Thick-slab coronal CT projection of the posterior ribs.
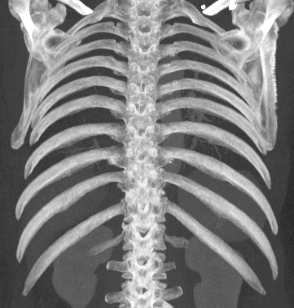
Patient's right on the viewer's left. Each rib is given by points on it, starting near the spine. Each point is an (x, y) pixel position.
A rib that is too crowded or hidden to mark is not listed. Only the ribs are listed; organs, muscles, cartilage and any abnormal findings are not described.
Right 1st rib: (116, 4) (95, 10)
Left 1st rib: (174, 3) (194, 10)
Right 2nd rib: (115, 15) (73, 29)
Left 2nd rib: (173, 15) (215, 27)
Right 3rd rib: (115, 29) (94, 28)
Left 3rd rib: (173, 29) (194, 31)
Right 4th rib: (115, 46) (94, 45) (73, 54)
Left 4th rib: (173, 49) (194, 47) (215, 56)
Right 5th rib: (114, 65) (94, 61) (72, 68)
Left 5th rib: (173, 66) (193, 66) (214, 72)
Right 6th rib: (113, 83) (92, 80) (71, 87)
Left 6th rib: (171, 87) (192, 83) (212, 89)
Right 7th rib: (112, 104) (91, 101) (70, 107)
Left 7th rib: (170, 105) (191, 102) (211, 107)
Right 8th rib: (111, 131) (90, 130) (70, 136)
Left 8th rib: (169, 129) (190, 127) (211, 134)
Right 9th rib: (112, 155) (91, 156) (71, 165)
Left 9th rib: (170, 154) (191, 157) (213, 167)
Right 10th rib: (113, 176) (93, 183) (73, 195)
Left 10th rib: (172, 178) (193, 187) (214, 203)
Right 11th rib: (115, 210) (94, 221) (73, 236)
Left 11th rib: (173, 209) (194, 226) (214, 242)
Right 12th rib: (114, 241) (93, 250)
Left 12th rib: (173, 241)